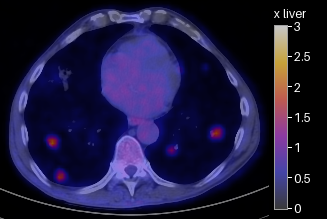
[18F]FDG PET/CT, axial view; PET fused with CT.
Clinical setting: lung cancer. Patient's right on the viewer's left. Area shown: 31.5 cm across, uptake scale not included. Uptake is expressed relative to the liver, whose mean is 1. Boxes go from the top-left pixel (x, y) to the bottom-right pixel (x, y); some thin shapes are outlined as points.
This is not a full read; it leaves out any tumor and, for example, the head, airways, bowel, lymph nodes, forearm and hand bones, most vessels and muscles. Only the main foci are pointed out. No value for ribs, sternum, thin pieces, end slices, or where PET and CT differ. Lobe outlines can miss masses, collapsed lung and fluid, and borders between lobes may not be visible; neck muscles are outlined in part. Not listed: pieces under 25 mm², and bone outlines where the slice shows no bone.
Thoracic level.
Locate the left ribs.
At (193, 34) to (208, 48) and (227, 71) to (236, 86) and (241, 98) to (247, 115) and (234, 129) to (242, 148) and (145, 161) to (173, 186) and (196, 163) to (223, 186).
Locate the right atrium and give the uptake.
At (97, 53) to (129, 105); about 0.8 x liver.
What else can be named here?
Lower lobe of the left lung: (146, 80) to (240, 182); about 0.2 x liver
Heart muscle: outline (169, 58) (181, 71) (181, 84) (174, 100) (163, 106) (162, 102) (172, 84) (171, 74) (162, 71) (133, 75) (146, 64); about 0.5 x liver
Right ventricle: (115, 35) to (169, 77); about 0.7 x liver
Aorta: (137, 121) to (158, 145); about 0.8 x liver
Left paraspinal muscles: (135, 183) to (177, 202); about 0.4 x liver
Left atrium: (122, 89) to (160, 115); about 0.8 x liver
Sternum: (115, 13) to (143, 22)
Lower lobe of the right lung: (25, 93) to (126, 185); about 0.3 x liver
Vertebrae (parts of two levels): (114, 136) to (147, 178) and (122, 180) to (136, 194); about 0.9 x liver
Left ventricle: (132, 72) to (171, 102); about 0.8 x liver
Upper lobe of the left lung: outline (153, 25) (176, 29) (198, 43) (218, 61) (227, 81) (209, 83) (177, 100) (183, 83) (180, 60) (167, 40) (151, 28); about 0.2 x liver
Right ribs: (30, 65) to (42, 82) and (19, 93) to (26, 111) and (22, 126) to (27, 145) and (31, 162) to (48, 185) and outline (111, 163) (114, 166) (114, 173) (103, 186) (92, 191) (80, 192) (82, 189) (100, 181) (107, 174)
Right paraspinal muscles: (90, 185) to (128, 202); about 0.5 x liver
A focus of increased uptake lies in the right lung field, in or next to the lower lobe of the right lung, at (48, 138) to (56, 145); up to 2.2 x liver. A focus of increased uptake lies in the left lung field, in or next to the lower lobe of the left lung, at (212, 129) to (220, 136); up to 2.0 x liver.